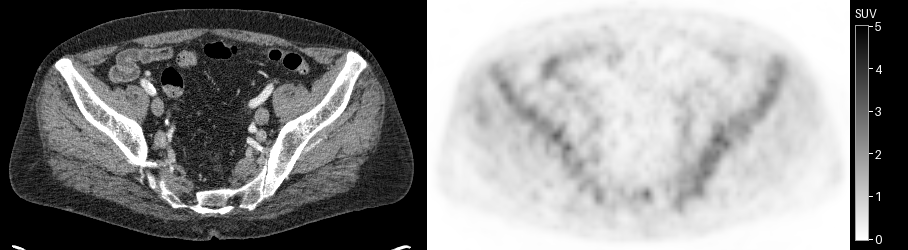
FDG PET/CT, axial slice; CT on the left, PET in inverted gray scale on the right.
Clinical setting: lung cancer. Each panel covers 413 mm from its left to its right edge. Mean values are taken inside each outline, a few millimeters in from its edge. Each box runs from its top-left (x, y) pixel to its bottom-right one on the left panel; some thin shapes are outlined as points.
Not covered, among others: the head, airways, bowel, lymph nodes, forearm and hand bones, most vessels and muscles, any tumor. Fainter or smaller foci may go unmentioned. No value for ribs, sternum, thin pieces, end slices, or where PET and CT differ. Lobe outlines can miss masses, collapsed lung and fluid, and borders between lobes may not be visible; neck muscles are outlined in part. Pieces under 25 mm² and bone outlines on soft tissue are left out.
The slice passes through the pelvis.
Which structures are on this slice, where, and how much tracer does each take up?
| Structure | Location | Uptake |
|---|---|---|
| left iliac artery | (250, 85) to (272, 105) | - |
| right external iliac artery | (142, 80) to (156, 94) | - |
| left iliac vein | (254, 108) to (269, 124) | - |
| right iliac vein | (151, 99) to (163, 114) | - |
| left gluteus maximus | (267, 160) to (358, 213) | SUVmean 0.6 |
| right gluteus maximus | outline (54, 155) (84, 163) (103, 174) (146, 189) (166, 206) (169, 213) (163, 218) (148, 215) (63, 182) (51, 170) (50, 159) | SUVmean 0.7 |
| left gluteus medius | outline (368, 89) (375, 89) (380, 95) (378, 128) (372, 142) (360, 150) (339, 154) (309, 170) (301, 170) (311, 149) (331, 132) (350, 122) (361, 110) | SUVmean 0.8 |
| right gluteus medius | outline (43, 99) (50, 100) (62, 118) (83, 137) (109, 149) (124, 165) (121, 168) (108, 167) (93, 159) (53, 150) (40, 130) (39, 105) | SUVmean 1.0 |
| left gluteus minimus | outline (359, 80) (363, 82) (363, 88) (352, 116) (335, 130) (317, 136) (317, 132) (347, 107) | SUVmean 0.8 |
| right gluteus minimus | outline (56, 79) (61, 80) (76, 110) (104, 132) (112, 144) (103, 144) (83, 133) (60, 110) (54, 96) | SUVmean 1.1 |
| left iliopsoas | (271, 62) to (344, 121) | SUVmean 0.8 |
| right iliopsoas | (85, 74) to (147, 119) | SUVmean 1.0 |
| left ilium | outline (348, 52) (360, 55) (366, 68) (356, 77) (346, 107) (307, 140) (286, 178) (272, 195) (265, 196) (268, 159) (280, 129) (315, 108) (325, 98) (341, 76) | SUVmean 2.1 |
| right ilium | outline (60, 59) (70, 60) (72, 67) (105, 105) (141, 128) (147, 158) (155, 162) (147, 168) (155, 184) (148, 181) (146, 168) (133, 164) (113, 139) (80, 111) (67, 82) (56, 68) | SUVmean 2.0 |
| sacrum | outline (265, 160) (266, 171) (261, 189) (264, 196) (255, 207) (250, 210) (247, 207) (240, 207) (245, 195) (243, 191) (236, 191) (227, 199) (232, 208) (224, 213) (219, 211) (200, 213) (190, 207) (197, 202) (196, 192) (220, 188) (236, 189) (252, 182) (264, 168) and (160, 182) to (186, 207) | SUVmean 1.5 |